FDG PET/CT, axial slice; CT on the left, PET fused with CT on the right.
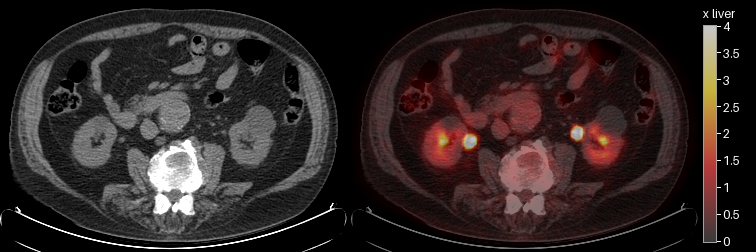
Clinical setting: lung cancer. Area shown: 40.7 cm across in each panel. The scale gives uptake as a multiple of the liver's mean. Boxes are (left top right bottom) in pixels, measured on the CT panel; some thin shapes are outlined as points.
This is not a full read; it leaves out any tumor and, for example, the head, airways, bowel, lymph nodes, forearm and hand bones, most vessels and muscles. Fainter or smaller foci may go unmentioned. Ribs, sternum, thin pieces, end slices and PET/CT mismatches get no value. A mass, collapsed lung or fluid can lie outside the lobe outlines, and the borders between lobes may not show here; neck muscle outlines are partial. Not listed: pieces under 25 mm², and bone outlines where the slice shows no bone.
The slice passes through the abdomen.
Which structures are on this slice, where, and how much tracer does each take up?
[{"structure": "left kidney", "location": "(229 108 275 164)", "uptake": "about 0.8 x liver"}, {"structure": "right kidney", "location": "(72 116 116 166)", "uptake": "about 1.1 x liver"}, {"structure": "pancreas", "location": "(131 96 147 106)"}, {"structure": "aorta", "location": "(159 99 189 132)", "uptake": "about 0.8 x liver"}, {"structure": "IVC", "location": "(140 119 157 138)", "uptake": "about 0.7 x liver"}, {"structure": "left paraspinal muscles", "location": "(182 203 229 237)", "uptake": "about 0.2 x liver"}, {"structure": "right paraspinal muscles", "location": "(115 200 169 233)", "uptake": "about 0.3 x liver"}, {"structure": "left psoas muscle", "location": "(203 144 221 192)", "uptake": "about 0.3 x liver"}, {"structure": "right psoas muscle", "location": "(127 150 146 190)", "uptake": "about 0.3 x liver"}, {"structure": "vertebrae (parts of two levels)", "location": "(157 146 199 192) and (164 169 173 172) and (150 172 159 180) and (153 195 167 212) and (180 195 193 214) and (160 202 169 212) and (173 204 186 212)"}]
Increased uptake in or close to the left kidney lies at (219 125 232 140) and (247 136 256 144); highest among them: peak above the display maximum of 4 x liver. Increased uptake in or close to the right kidney lies at (87 133 96 146) and (112 133 125 149); highest among them: peak above the display maximum of 4 x liver.